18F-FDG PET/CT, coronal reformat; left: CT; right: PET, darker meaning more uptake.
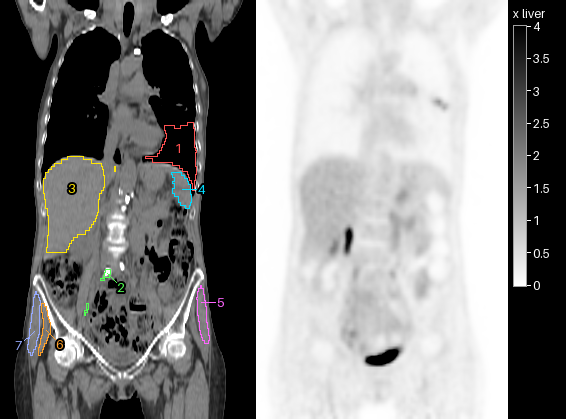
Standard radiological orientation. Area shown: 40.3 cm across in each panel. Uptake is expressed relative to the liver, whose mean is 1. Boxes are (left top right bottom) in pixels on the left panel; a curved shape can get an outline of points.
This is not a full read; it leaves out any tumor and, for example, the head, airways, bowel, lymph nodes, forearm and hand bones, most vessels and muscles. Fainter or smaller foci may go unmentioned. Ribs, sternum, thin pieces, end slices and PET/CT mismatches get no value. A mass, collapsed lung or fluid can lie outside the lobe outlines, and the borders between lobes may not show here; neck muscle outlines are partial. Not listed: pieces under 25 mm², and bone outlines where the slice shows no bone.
The plane lies in the middle of the trunk.
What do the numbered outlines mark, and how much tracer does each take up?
1: lower lobe of the left lung, about 0.2 x liver
2: right iliac artery
3: liver, mean uptake on this slice 1.0 times the whole liver's mean
4: spleen, about 0.5 x liver
5: left gluteus medius, about 0.2 x liver
6: right gluteus minimus, about 0.3 x liver
7: right gluteus medius, about 0.3 x liver
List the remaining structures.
Left adrenal: (139 191 140 196)
Right adrenal: (101 194 104 202)
Bladder: (108 353 139 365); peak above the display maximum of 4 x liver
Lower lobe of the right lung: (42 128 104 177) and (114 150 120 162); about 0.2 x liver
Middle lobe of the right lung: (48 100 107 133); about 0.2 x liver
Upper lobe of the left lung: (141 31 195 127); about 0.1 x liver
Upper lobe of the right lung: (51 28 119 105); about 0.1 x liver
Pancreas: (139 194 151 205)
Stomach with its contents: (139 163 164 190); about 0.8 x liver
Left lobe of the thyroid: (133 0 140 27)
Right lobe of the thyroid: (115 0 122 27)
Heart muscle: outline 148,122 158,125 164,134 162,143 155,152 143,152 133,143 133,138 143,147 152,147 156,143 157,131 154,127 149,127
Left atrium: (113 106 144 137); about 0.7 x liver
Right atrium: (106 128 118 143)
Left ventricle: (136 125 157 146); about 0.7 x liver
Aorta: (120 159 135 196) and (121 56 141 77); about 0.7 x liver
Left external iliac artery: (149 313 161 327)
Left common iliac artery: (120 266 127 274)
Left iliac vein: (114 269 118 274)
Left external iliac vein: (155 325 156 330)
Right external iliac vein: (81 316 85 327)
IVC: (102 138 117 187) and (103 206 104 212)
Pulmonary artery: (119 78 146 99); about 0.7 x liver
Left gluteus minimus: (188 300 200 346); about 0.2 x liver
Left iliopsoas muscle: outline 143,278 146,278 148,284 153,288 161,306 167,306 173,300 177,300 185,288 185,293 178,309 173,313 165,327 156,327 142,287 and (174 353 190 374); about 0.3 x liver
Left psoas muscle: (136 244 140 249)
Right iliopsoas muscle: outline 92,253 91,287 88,291 88,299 84,306 80,319 80,330 77,331 77,334 77,331 73,330 59,315 52,297 55,297 61,306 65,306 66,310 75,309 83,269 and (52 366 66 380); about 0.4 x liver
Left iliac bone, acetabulum and superior pubic ramus: outline 196,269 200,269 203,277 193,294 189,312 184,322 183,337 174,337 168,344 165,355 158,355 157,359 151,359 149,355 140,371 134,374 131,380 126,380 123,377 124,372 136,365 141,356 147,352 152,341 160,334 160,331 166,328 176,315; about 0.4 x liver
Right pelvic bone: outline 34,275 40,275 48,296 63,321 73,331 77,331 77,334 81,335 102,356 105,363 112,366 116,372 120,372 121,377 118,377 117,380 112,380 108,374 105,374 96,359 77,359 77,353 73,352 69,346 59,346 56,343 56,331 51,324 41,294 33,284; about 0.5 x liver
Left clavicle: (162 16 171 24)
Right clavicle: (84 9 94 18)
Left femur: (168 341 184 359); about 0.1 x liver
Right femur: (55 344 75 365); about 0.2 x liver
Right humerus: (30 0 44 12)
Vertebrae (parts of three levels): (112 213 122 218) and (108 222 124 243) and (110 247 124 255)
Right ribs: (82 25 93 33) and (67 41 71 46) and (59 59 63 65) and (53 78 56 87) and (48 97 50 105) and (45 116 48 124) and (42 134 46 143) and (38 159 41 168) and (37 181 40 190) and (41 206 44 215)
Left ribs: (164 31 173 37) and (182 44 186 52) and (189 63 192 68) and (193 84 197 93) and (196 106 199 112) and (194 122 198 130) and (196 141 200 152) and (196 163 200 171) and (195 184 198 193) and (190 209 194 218)
Focal uptake in the left lung field, in or next to the upper lobe of the left lung, at (180 100 184 102): up to 1.6 x liver.
There is also increased uptake at (89 228 96 252) (peak above the display maximum of 4 x liver).